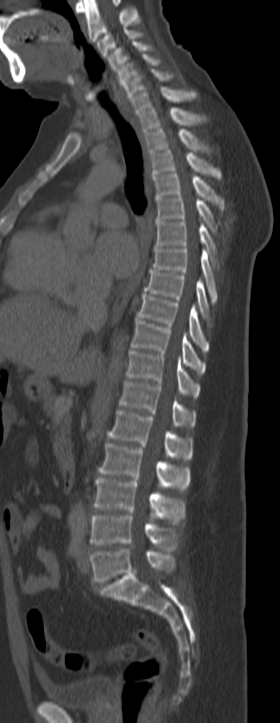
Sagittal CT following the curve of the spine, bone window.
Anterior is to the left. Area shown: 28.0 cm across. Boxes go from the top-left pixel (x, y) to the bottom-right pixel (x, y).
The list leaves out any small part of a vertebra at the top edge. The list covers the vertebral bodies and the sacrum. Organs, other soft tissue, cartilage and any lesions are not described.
The vertebral bodies shown are:
- C2: (84, 0) to (106, 41) (only partly shown)
- C3: (98, 36) to (112, 52)
- C4: (109, 50) to (125, 66)
- C5: (119, 65) to (134, 80)
- C6: (126, 78) to (141, 92)
- C7: (133, 94) to (148, 109)
- T1: (140, 111) to (158, 128)
- T2: (146, 131) to (167, 150)
- T3: (152, 153) to (174, 171)
- T4: (155, 174) to (179, 194)
- T5: (157, 198) to (183, 218)
- T6: (157, 222) to (186, 245)
- T7: (155, 249) to (186, 270)
- T8: (149, 273) to (183, 296)
- T9: (140, 297) to (177, 323)
- T10: (133, 321) to (170, 350)
- T11: (129, 352) to (164, 378)
- T12: (123, 383) to (159, 409)
- L1: (112, 411) to (151, 441)
- L2: (101, 444) to (141, 473)
- L3: (96, 479) to (135, 509)
- L4: (91, 516) to (131, 542)
- L5: (92, 549) to (131, 581)
- Sacrum and coccyx: (100, 570) to (195, 704)